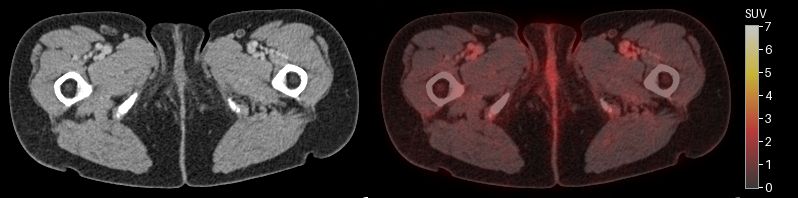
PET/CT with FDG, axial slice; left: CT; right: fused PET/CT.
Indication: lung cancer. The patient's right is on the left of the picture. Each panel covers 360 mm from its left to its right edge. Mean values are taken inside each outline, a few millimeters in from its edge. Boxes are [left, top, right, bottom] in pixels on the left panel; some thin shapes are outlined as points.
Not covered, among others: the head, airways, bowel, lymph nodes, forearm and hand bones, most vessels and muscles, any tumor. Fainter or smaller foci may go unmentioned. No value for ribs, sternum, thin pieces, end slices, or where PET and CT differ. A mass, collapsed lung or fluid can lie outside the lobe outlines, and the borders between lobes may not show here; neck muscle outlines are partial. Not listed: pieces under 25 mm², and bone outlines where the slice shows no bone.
The slice passes through the pelvis.
Anatomy and uptake:
Left gluteus maximus: [217, 109, 305, 170]; SUVmean 0.6
Right gluteus maximus: [55, 120, 147, 168]; SUVmean 0.6
Left ischium: [229, 100, 239, 111]
Right ischium: [117, 92, 136, 116]
Left femur: [273, 64, 307, 96]; SUVmean 0.7
Right femur: [54, 72, 90, 105]; SUVmean 0.8